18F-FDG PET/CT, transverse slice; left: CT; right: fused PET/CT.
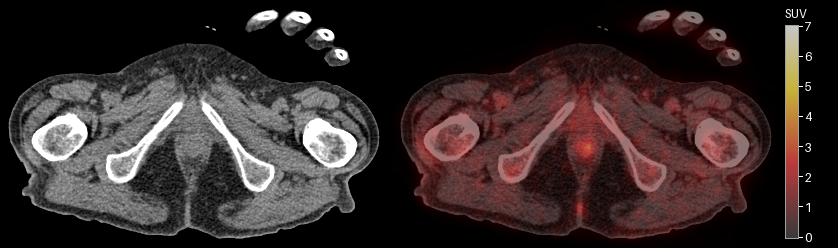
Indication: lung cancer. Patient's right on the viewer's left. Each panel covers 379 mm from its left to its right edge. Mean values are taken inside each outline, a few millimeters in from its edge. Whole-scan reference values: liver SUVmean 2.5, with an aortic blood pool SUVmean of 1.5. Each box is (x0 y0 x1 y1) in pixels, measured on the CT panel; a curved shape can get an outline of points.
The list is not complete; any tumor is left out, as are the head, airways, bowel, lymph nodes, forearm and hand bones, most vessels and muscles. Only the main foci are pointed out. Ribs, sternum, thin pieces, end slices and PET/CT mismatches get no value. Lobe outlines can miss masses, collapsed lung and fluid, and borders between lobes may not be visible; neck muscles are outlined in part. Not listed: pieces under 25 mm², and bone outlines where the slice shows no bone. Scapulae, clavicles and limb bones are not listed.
The slice passes through the pelvis.
[{"structure": "left gluteus maximus", "location": "(223 177 336 227)", "uptake": "SUVmean about 0.7"}, {"structure": "right gluteus maximus", "location": "(46 169 165 221)", "uptake": "SUVmean about 0.7"}, {"structure": "left iliopsoas", "location": "(295 111 313 125)"}, {"structure": "right iliopsoas", "location": "(77 109 87 116)"}, {"structure": "left hip bone", "location": "outline 202,97 248,154 273,166 273,178 267,187 257,192 245,184 228,143 203,111", "uptake": "SUVmean about 1.2"}, {"structure": "right hip bone", "location": "outline 178,100 182,100 181,108 148,146 134,175 124,182 109,178 106,170 109,154 120,154 136,146", "uptake": "SUVmean about 1.3"}]